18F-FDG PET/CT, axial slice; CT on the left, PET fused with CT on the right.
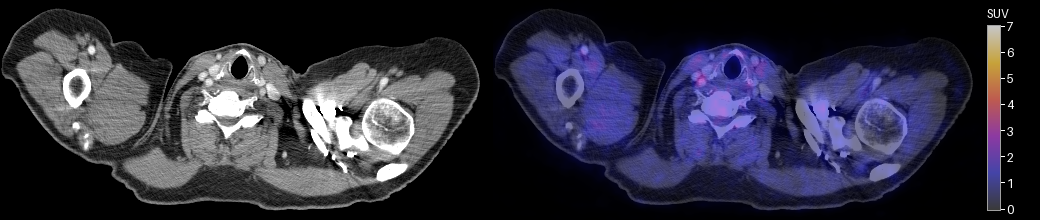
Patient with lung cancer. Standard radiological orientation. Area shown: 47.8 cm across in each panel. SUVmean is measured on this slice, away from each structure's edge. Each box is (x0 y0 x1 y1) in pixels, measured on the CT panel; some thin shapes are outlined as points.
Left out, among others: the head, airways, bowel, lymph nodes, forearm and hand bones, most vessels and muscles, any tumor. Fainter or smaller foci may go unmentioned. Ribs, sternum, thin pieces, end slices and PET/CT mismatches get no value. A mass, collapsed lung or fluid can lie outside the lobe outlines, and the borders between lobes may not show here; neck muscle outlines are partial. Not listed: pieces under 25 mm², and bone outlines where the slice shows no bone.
The slice passes through the lower neck.
The left lobe of the thyroid is at (258 77 265 86). Right lobe of the thyroid: (209 64 219 79). The left paraspinal muscles (part) are at (232 134 260 164), mean SUV 1.1. Right paraspinal muscles (part) (191 126 216 156): mean SUV 1.3. Left clavicle, outline 305,100 312,103 323,119 336,152 332,146 325,144 324,147 313,133 303,109, mean SUV 0.7. The left humerus is at (362 98 413 153), mean SUV 0.7. The right humerus is at (63 68 90 107), mean SUV 0.8. Left scapula (335 117 372 157) and (377 163 407 180): mean SUV 1.0. Right scapula at (73 123 78 129). The cervical vertebrae (parts of two levels) are at (200 91 256 114) and (237 108 243 114) and (197 111 216 121) and outline 251,115 262,115 262,117 253,125 241,125 227,137 224,136 218,125 231,128 241,118 250,117, mean SUV 1.7.